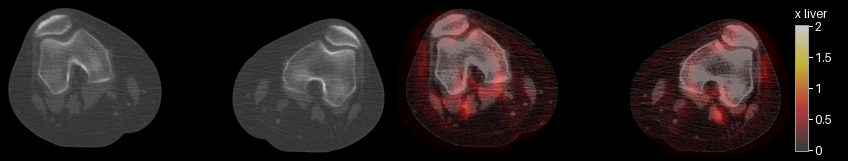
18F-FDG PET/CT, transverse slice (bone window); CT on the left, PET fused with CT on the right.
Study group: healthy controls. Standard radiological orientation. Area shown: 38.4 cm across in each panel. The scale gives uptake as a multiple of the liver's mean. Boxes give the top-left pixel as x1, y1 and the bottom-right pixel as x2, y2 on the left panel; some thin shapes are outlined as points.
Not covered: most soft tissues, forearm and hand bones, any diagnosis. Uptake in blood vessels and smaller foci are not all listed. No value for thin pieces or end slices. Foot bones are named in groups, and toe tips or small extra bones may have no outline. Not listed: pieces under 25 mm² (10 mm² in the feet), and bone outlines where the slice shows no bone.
At or near the knees.
Left femur, x1=283 y1=41 x2=355 y2=106, mean uptake 0.1 times the liver's. Right femur x1=38 y1=30 x2=112 y2=94: mean uptake 0.2 times the liver's. The left patella is at x1=326 y1=25 x2=360 y2=47, mean uptake 0.2 times the liver's. Right patella x1=35 y1=14 x2=70 y2=36: mean uptake 0.2 times the liver's.